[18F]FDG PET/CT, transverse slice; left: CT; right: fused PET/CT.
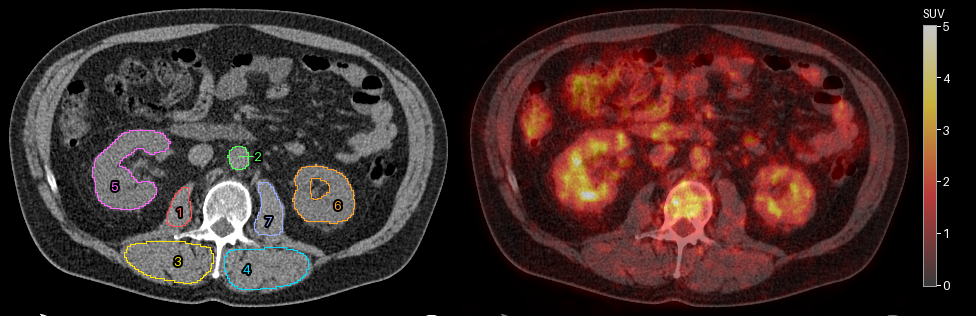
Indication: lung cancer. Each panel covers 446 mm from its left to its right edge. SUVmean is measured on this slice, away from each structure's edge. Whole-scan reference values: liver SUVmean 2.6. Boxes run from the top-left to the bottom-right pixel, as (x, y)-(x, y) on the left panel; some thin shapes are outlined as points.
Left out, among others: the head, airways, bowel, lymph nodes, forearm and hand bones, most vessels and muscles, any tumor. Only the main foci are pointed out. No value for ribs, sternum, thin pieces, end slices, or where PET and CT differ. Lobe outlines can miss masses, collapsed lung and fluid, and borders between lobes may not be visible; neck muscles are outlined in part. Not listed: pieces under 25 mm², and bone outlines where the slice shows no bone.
Abdominal level.
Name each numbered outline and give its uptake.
1: right psoas, SUVmean 0.9
2: aorta, SUVmean 2.2, below the liver
3: right deep back muscles, SUVmean 0.8
4: left deep back muscles, SUVmean 0.8
5: right kidney, SUVmean 2.7, similar to the liver
6: left kidney, SUVmean 2.3, similar to the liver
7: left psoas, SUVmean 0.9
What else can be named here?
Inferior vena cava: (189, 144)-(213, 165); SUVmean 1.7, below the liver
Vertebra: outline (226, 181) (240, 182) (250, 196) (250, 215) (240, 232) (251, 242) (235, 238) (234, 243) (224, 243) (219, 253) (217, 277) (214, 277) (212, 273) (217, 265) (218, 252) (214, 239) (174, 236) (201, 228) (207, 193); SUVmean 2.8
Right rib: (47, 170)-(56, 189)
Increased uptake in or close to the right kidney lies at (112, 157)-(119, 166) and (119, 191)-(135, 199); brightest of these: peak above SUV 5, the top of the scale.